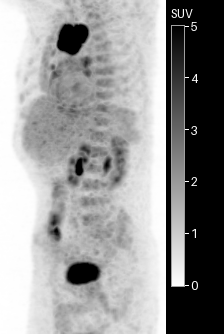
FDG PET maximum intensity projection (MIP), seen from 60° left of the front (left anterior oblique), from the shoulders to the upper thighs; darker means more uptake.
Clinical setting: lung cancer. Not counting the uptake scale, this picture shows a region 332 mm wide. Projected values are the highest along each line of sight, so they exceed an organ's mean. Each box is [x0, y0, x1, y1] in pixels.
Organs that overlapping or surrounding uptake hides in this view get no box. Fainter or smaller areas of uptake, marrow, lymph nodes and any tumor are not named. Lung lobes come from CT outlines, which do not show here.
[{"structure": "liver", "location": "[19, 92, 104, 169]", "uptake": "around SUV 2.0 as projected"}, {"structure": "spleen", "location": "[101, 105, 141, 148]", "uptake": "around SUV 1.7 as projected"}, {"structure": "left kidney", "location": "[100, 135, 130, 193]", "uptake": "peak above the display maximum of SUV 5"}, {"structure": "right kidney", "location": "[61, 137, 95, 190]", "uptake": "peak above the display maximum of SUV 5"}, {"structure": "bladder", "location": "[62, 257, 103, 291]", "uptake": "peak above the display maximum of SUV 5"}]
Increased uptake in the chest, right of the midline covers [56, 21, 84, 63] (peak above the display maximum of SUV 5). There is a focus of increased uptake in the chest, near the midline (SUV up to 4.3 here), at [79, 56, 93, 77]. There is a focus of increased uptake in the chest, left of the midline (SUV up to 3.4 here), at [49, 63, 55, 70].
Further areas of uptake project over the abdomen or pelvis at [53, 227, 60, 236]; peak above the display maximum of SUV 5.